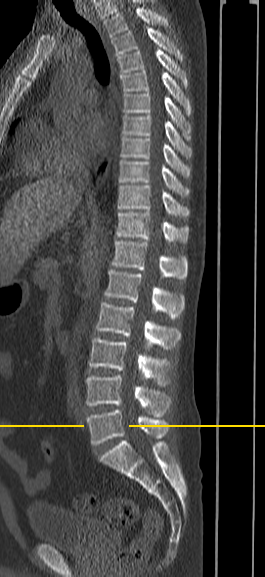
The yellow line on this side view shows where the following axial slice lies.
The line crosses the L5 vertebral body.
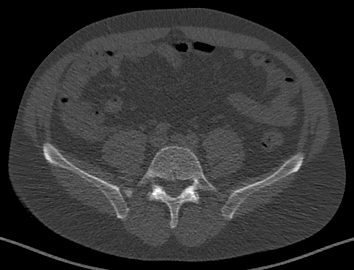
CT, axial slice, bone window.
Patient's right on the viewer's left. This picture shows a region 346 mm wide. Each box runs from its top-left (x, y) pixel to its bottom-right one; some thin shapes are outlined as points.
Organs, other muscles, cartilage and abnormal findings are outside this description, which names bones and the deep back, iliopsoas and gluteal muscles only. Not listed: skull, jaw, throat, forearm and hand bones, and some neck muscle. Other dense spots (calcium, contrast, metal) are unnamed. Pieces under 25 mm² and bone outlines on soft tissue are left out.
Structures:
L5 vertebra: outline (170, 146) (189, 149) (198, 158) (205, 179) (215, 187) (215, 191) (194, 189) (196, 200) (183, 200) (179, 204) (175, 226) (170, 225) (168, 204) (161, 199) (151, 199) (153, 184) (161, 186) (175, 198) (193, 180) (156, 176) (152, 182) (137, 185) (148, 171) (154, 155) (163, 147)
Left ilium: outline (299, 152) (302, 160) (296, 171) (250, 194) (230, 219) (223, 216) (222, 207) (233, 190) (264, 180)
Right ilium: outline (45, 143) (52, 144) (69, 163) (118, 187) (129, 209) (125, 217) (117, 217) (110, 201) (96, 186) (61, 166) (49, 163) (43, 154)
Sacrum: (125, 190) to (132, 196)
Left deep back muscles: (180, 206) to (221, 243)
Right deep back muscles: (130, 198) to (167, 242)
Left gluteus medius: (240, 180) to (292, 212)
Right gluteus medius: outline (53, 167) (72, 173) (95, 187) (109, 203) (110, 211) (99, 211) (73, 196) (54, 179) (51, 174)
Left psoas: (203, 129) to (241, 174)
Right psoas: (103, 130) to (145, 176)
Right iliacus: outline (69, 156) (75, 156) (79, 160) (101, 167) (109, 173) (109, 179) (80, 168) (69, 159)